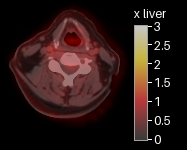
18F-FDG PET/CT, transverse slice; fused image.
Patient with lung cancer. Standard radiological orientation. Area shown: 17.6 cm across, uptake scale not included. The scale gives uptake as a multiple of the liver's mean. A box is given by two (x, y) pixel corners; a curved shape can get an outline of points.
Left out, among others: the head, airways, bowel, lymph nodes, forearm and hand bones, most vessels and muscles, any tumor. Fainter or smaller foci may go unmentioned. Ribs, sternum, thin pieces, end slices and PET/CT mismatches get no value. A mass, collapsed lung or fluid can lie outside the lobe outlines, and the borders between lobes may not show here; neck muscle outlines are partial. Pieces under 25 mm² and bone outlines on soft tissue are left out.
Level of the middle cervical spine.
The cervical vertebrae (parts of two levels) are at (61, 53)-(78, 65) and outline (85, 58) (90, 60) (87, 63) (89, 67) (88, 72) (76, 74) (70, 86) (63, 84) (65, 78) (61, 73) (52, 70) (60, 69) (64, 74) (71, 75) (85, 63) and (49, 59)-(59, 69).